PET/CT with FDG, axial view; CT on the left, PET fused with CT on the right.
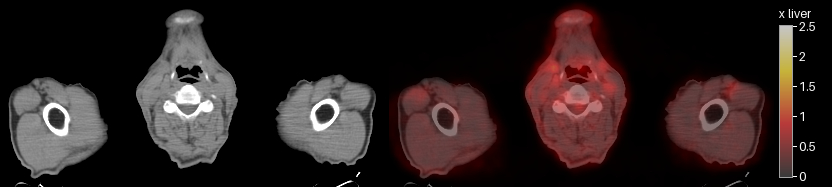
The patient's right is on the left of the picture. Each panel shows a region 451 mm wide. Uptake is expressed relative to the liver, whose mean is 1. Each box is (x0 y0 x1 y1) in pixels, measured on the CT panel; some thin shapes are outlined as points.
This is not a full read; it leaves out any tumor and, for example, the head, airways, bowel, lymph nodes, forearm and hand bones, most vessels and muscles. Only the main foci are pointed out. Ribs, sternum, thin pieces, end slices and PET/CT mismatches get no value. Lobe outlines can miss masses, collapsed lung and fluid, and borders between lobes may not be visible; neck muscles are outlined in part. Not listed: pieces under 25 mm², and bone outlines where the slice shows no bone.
The slice passes through the middle of the neck.
Left humerus (311 99 339 130): about 0.1 x liver. Right humerus, (43 103 69 135), about 0.2 x liver. Cervical vertebrae (parts of two levels): (180 85 195 93) and (175 92 199 103) and (163 101 212 119).